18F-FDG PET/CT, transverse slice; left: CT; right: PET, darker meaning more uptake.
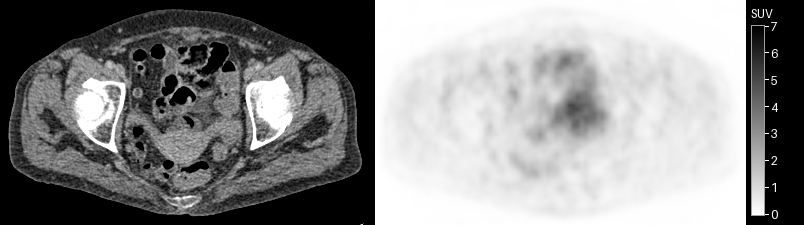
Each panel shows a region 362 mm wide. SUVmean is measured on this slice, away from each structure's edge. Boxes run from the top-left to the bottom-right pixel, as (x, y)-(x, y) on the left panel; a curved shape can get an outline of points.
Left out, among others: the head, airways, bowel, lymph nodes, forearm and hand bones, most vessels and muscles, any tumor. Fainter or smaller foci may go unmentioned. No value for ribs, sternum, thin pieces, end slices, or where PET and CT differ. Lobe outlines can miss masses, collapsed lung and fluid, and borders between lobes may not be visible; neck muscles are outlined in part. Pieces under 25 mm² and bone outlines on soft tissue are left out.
The slice passes through the pelvis.
Structures:
- Left external iliac or femoral artery: (254, 62)-(263, 69)
- Right external iliac or femoral artery: (105, 61)-(113, 67)
- Left external iliac or femoral vein: (244, 67)-(255, 80)
- Right external iliac or femoral vein: (113, 64)-(124, 75)
- Left gluteus maximus: outline (335, 141) (340, 141) (343, 154) (330, 168) (296, 175) (232, 197) (219, 198) (216, 195) (216, 189) (227, 179) (243, 175) (288, 153) (310, 152); mean SUV 0.5
- Right gluteus maximus: outline (27, 133) (53, 149) (70, 150) (144, 182) (152, 197) (124, 194) (80, 175) (42, 168) (25, 152); mean SUV 0.6
- Left gluteus medius: (305, 93)-(338, 146); mean SUV 0.7
- Right gluteus medius: (25, 84)-(52, 138); mean SUV 0.8
- Left gluteus minimus: (291, 82)-(321, 134); mean SUV 0.7
- Right gluteus minimus: outline (54, 90) (78, 132) (71, 132) (65, 128) (51, 111) (50, 101); mean SUV 0.6
- Left iliopsoas muscle: (258, 55)-(298, 78); mean SUV 0.9
- Right iliopsoas muscle: (71, 53)-(113, 78); mean SUV 0.8
- Left iliac bone and acetabulum: (246, 78)-(293, 149); mean SUV 0.7
- Right iliac bone and acetabulum: (77, 78)-(125, 151); mean SUV 0.6
- Coccyx or lowest sacrum: (169, 196)-(196, 206)
- Left femur: (274, 99)-(292, 115)
- Right femur: (74, 89)-(103, 121)
There is increased uptake at (191, 96)-(213, 125) and (207, 116)-(214, 120) (highest among them: SUV up to 5.0 here).